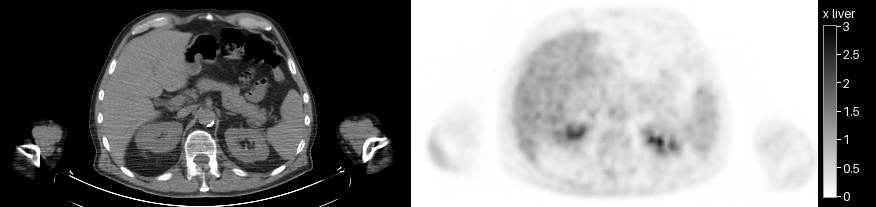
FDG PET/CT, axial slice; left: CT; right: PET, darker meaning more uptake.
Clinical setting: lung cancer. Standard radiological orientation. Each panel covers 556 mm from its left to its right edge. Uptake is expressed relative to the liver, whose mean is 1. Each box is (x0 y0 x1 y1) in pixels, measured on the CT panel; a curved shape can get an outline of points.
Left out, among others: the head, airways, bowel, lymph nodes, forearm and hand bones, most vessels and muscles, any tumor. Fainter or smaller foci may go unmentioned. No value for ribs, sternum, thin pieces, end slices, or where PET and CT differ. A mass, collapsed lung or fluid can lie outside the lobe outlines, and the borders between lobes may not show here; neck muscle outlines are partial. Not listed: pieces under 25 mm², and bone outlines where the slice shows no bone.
Abdominal level.
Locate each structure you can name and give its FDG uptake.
[{"structure": "left adrenal", "location": "(225 112 234 114)"}, {"structure": "left kidney", "location": "(224 128 268 161)", "uptake": "about 1.0 x liver"}, {"structure": "right kidney", "location": "(135 122 182 151)", "uptake": "about 1.3 x liver"}, {"structure": "liver", "location": "(102 31 191 162)", "uptake": "mean uptake on this slice 1.0 times the whole liver's mean"}, {"structure": "pancreas", "location": "outline 202,78 223,82 236,88 246,102 265,110 265,121 251,121 247,116 232,110 223,99 219,89 200,91 197,83", "uptake": "about 0.6 x liver"}, {"structure": "spleen", "location": "(267 90 302 158)", "uptake": "about 0.8 x liver"}, {"structure": "stomach with its contents", "location": "(184 34 219 77)", "uptake": "about 0.3 x liver"}, {"structure": "aorta", "location": "(198 109 214 125)", "uptake": "about 0.8 x liver"}, {"structure": "IVC", "location": "(177 106 191 116)"}, {"structure": "portal or splenic vein", "location": "(169 95 184 104) and (222 100 230 109)"}, {"structure": "left paraspinal muscles", "location": "(210 170 257 191)", "uptake": "about 0.3 x liver"}, {"structure": "right paraspinal muscles", "location": "(158 175 198 191)", "uptake": "about 0.4 x liver"}, {"structure": "left humerus", "location": "(363 137 385 160)", "uptake": "about 0.3 x liver"}, {"structure": "right humerus", "location": "(25 145 39 164)"}, {"structure": "vertebrae (parts of two levels)", "location": "(185 131 219 179) and (193 169 202 174) and (200 182 207 190)", "uptake": "about 0.7 x liver"}, {"structure": "right ribs", "location": "(109 60 115 73) and (99 91 103 99) and (98 113 101 122) and (103 137 108 150) and (121 168 132 176) and (157 174 170 179)"}, {"structure": "left ribs", "location": "(289 60 294 72) and (304 93 307 102) and (305 116 309 124) and (297 140 304 152) and (272 166 284 174) and (234 170 246 175)"}]
Increased uptake in or close to the left kidney lies at (239 137 251 146); up to 2.8 x liver. On PET there is increased uptake at (157 131 170 137), in or next to the right kidney (up to 2.3 x liver).